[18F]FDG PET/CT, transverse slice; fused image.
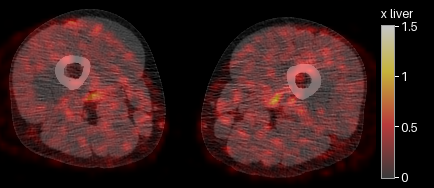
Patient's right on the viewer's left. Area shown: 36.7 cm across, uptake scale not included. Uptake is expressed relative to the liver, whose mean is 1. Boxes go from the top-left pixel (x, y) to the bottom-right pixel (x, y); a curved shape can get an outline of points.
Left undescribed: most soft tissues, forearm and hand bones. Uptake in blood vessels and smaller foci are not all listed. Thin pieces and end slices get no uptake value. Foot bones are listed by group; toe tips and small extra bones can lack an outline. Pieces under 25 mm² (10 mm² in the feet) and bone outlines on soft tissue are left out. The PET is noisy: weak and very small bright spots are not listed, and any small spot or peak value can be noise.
The slice passes through the thighs.
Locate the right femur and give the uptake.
At (55, 54) to (90, 90); mean uptake 0.2 times the liver's.
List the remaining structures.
Left femur: (286, 63) to (321, 99); mean uptake 0.3 times the liver's